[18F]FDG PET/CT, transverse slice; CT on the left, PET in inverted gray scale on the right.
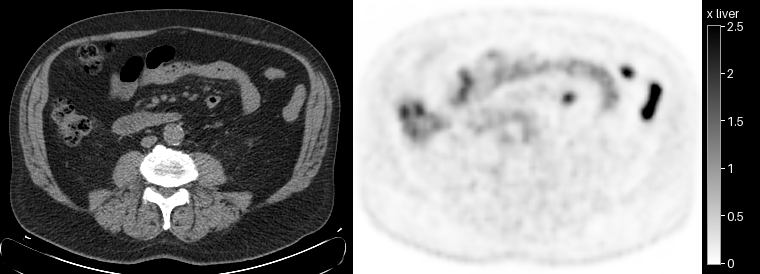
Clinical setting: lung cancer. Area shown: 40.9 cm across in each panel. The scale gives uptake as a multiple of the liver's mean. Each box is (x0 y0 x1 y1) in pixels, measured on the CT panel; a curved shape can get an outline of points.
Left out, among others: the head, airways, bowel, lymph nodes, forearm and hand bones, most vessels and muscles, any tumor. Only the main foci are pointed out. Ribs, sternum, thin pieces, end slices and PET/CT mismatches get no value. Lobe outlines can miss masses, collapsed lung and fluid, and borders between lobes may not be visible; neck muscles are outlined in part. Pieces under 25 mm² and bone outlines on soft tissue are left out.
Abdomen.
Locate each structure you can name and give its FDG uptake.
On this slice:
- Aorta: (163 123 184 144); mean uptake 0.8 times the liver's
- Inferior vena cava: (141 136 156 147)
- Left deep back muscles: (173 198 233 239); mean uptake 0.2 times the liver's
- Right deep back muscles: (97 197 160 237); mean uptake 0.2 times the liver's
- Left psoas: (195 154 223 187); mean uptake 0.2 times the liver's
- Right psoas: (114 152 141 186); mean uptake 0.3 times the liver's
- Vertebrae (parts of two levels): (140 149 196 186) and (143 188 150 199) and (181 190 187 200) and outline 150,192 163,199 169,199 178,192 184,197 184,203 177,204 170,210 167,228 164,228 165,220 160,206 147,199; mean uptake 0.3 times the liver's
There is increased uptake outside the named organs at (289 84 307 118) and (270 69 277 75) (highest among them: peak over 2.5 x liver, where the scale ends).